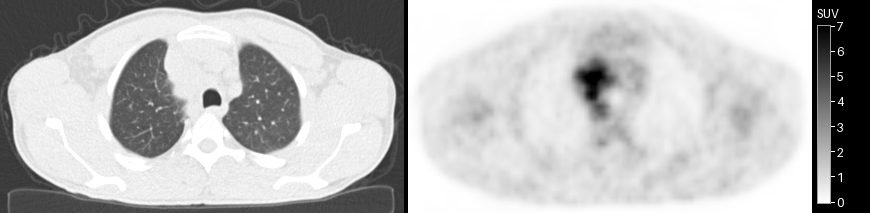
FDG PET/CT, axial view (lung window); CT on the left, PET in inverted gray scale on the right.
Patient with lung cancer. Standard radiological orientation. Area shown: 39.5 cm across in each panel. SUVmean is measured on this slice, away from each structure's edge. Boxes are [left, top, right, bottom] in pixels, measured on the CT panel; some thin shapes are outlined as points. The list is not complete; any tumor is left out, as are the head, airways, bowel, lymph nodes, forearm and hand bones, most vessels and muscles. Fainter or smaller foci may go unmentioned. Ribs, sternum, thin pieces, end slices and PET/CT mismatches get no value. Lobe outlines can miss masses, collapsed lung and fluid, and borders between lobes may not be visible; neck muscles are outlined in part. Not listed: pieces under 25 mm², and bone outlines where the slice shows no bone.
Chest.
Structures:
Left upper lobe: [223, 44, 300, 154]; SUVmean about 0.5
Right upper lobe: [109, 39, 187, 157]; SUVmean about 0.6
Left deep back muscles: [212, 158, 243, 185]; SUVmean about 1.0
Right deep back muscles: [166, 159, 203, 188]; SUVmean about 1.0
Left scapula: outline 355,123 359,124 359,128 343,138 335,155 319,172 327,182 324,186 315,187 304,180 274,186 282,176 311,174 335,151 343,126
Right scapula: outline 48,118 61,122 67,144 91,169 102,176 121,178 125,187 121,189 115,183 96,186 86,184 92,177 91,173 67,149 60,131 46,124
Sternum: [178, 26, 230, 43]
Vertebra: outline 204,115 217,120 221,142 225,148 237,151 240,160 231,154 222,154 207,170 200,160 184,153 192,145 193,128; SUVmean about 2.0
Right ribs: [107, 52, 128, 92] and [100, 118, 110, 138] and [182, 131, 189, 142] and [117, 155, 148, 169]
Left ribs: [292, 69, 305, 95] and [297, 124, 308, 145] and [252, 153, 282, 166]
Increased uptake in the chest, right of the midline, next to the right upper lobe covers [165, 55, 210, 120] (peak over SUV 7, where the scale ends).